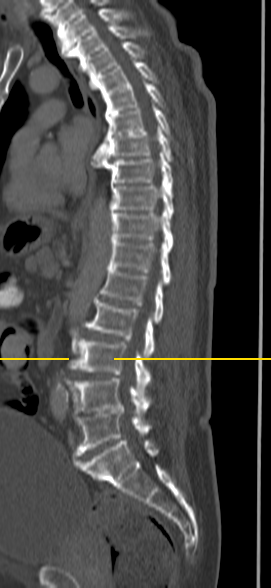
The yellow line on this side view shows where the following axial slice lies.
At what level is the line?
The slice is at L3.
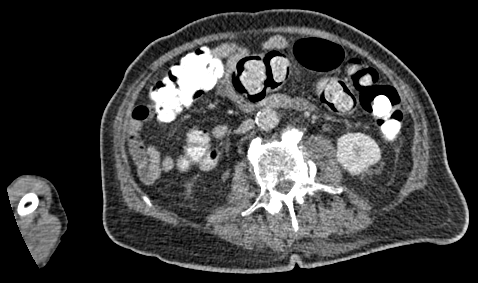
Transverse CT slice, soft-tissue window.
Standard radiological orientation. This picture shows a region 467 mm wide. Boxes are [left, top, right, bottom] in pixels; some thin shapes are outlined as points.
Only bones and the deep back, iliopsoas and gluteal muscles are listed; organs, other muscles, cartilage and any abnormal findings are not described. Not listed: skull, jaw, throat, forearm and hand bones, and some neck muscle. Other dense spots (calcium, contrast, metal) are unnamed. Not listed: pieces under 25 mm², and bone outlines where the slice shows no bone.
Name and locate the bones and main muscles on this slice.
Structures:
Part of L2: [274, 201, 280, 211]
L3 vertebra: outline 292,129 302,134 296,148 307,168 305,173 310,174 313,165 314,183 340,189 337,193 317,188 311,193 294,194 291,205 296,230 291,211 283,199 274,200 273,211 260,205 250,213 241,214 261,193 260,181 249,156 252,141 259,138 261,145 279,143 284,132
Left deep back muscles: [300, 195, 364, 241]
Right deep back muscles: [220, 214, 290, 250]
Left psoas: [318, 140, 340, 182]
Right psoas: [231, 165, 251, 204]